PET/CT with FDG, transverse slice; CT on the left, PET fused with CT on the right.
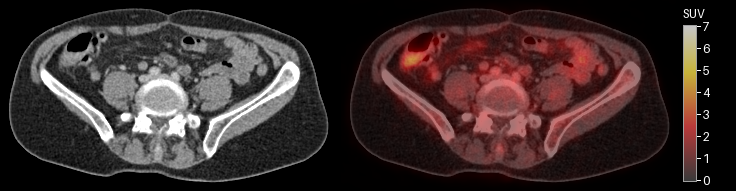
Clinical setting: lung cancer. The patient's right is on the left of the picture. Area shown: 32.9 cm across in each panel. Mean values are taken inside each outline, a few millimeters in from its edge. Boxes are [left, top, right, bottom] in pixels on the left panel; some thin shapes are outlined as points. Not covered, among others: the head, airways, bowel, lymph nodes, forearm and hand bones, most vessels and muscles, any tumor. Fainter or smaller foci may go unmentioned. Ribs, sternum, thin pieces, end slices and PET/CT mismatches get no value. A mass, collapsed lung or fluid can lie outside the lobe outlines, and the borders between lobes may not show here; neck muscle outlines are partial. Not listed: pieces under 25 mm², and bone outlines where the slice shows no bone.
The slice passes through the pelvis.
The left common iliac artery is at [172, 72, 180, 81]. Right common iliac artery: [149, 67, 160, 75]. Left common iliac vein at [156, 73, 169, 80]. Right common iliac vein: [139, 75, 151, 83]. The left deep back muscles are at [165, 139, 201, 168], SUVmean 0.9. Right deep back muscles, [113, 132, 154, 163], SUVmean 0.8. Left gluteus medius outline 284,92 291,92 291,98 280,111 222,143 222,136 230,125: SUVmean 0.8. Right gluteus medius at [61, 99, 91, 123]. Left psoas [195, 76, 229, 107]: SUVmean 1.4. The left iliacus is at [229, 95, 254, 109]. Right psoas, [102, 72, 134, 106], SUVmean 1.4. Left ilium, outline 287,61 297,65 297,81 286,91 233,120 218,138 214,154 207,157 204,139 210,121 248,104 265,92, SUVmean 1.4. Right ilium, outline 41,68 103,115 112,130 108,141 102,140 92,119 80,107 56,94 42,81, SUVmean 1.2. Vertebrae (parts of two levels): [147, 81, 180, 91] and outline 145,107 150,110 174,112 168,115 147,114 146,117 151,123 144,123 137,131 133,131 135,118 122,120 121,115 131,113 137,116 144,111 and [170, 115, 198, 135] and [141, 124, 151, 132] and [167, 127, 175, 134].